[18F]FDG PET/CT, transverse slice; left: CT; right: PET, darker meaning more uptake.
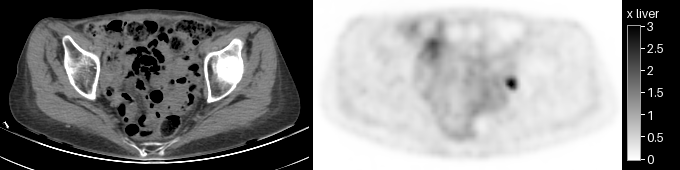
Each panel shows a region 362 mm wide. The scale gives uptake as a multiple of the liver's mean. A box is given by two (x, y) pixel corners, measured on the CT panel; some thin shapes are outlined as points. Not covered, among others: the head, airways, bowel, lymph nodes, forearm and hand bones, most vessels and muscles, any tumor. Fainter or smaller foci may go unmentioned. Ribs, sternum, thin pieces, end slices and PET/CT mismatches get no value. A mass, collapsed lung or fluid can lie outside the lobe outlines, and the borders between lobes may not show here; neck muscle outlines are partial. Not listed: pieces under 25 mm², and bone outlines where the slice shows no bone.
Pelvic level.
| Structure | Location | Uptake |
|---|---|---|
| left external iliac or femoral artery | (204, 39)-(211, 44) | - |
| right external iliac artery | (94, 38)-(99, 43) | - |
| left external iliac or femoral vein | (199, 43)-(206, 53) | - |
| right external iliac vein | (99, 44)-(103, 50) | - |
| left gluteus maximus | outline (269, 86) (267, 106) (250, 120) (194, 141) (184, 139) (191, 129) (215, 113) (240, 103) | mean uptake 0.3 times the liver's |
| right gluteus maximus | outline (34, 83) (48, 93) (99, 118) (125, 144) (83, 132) (47, 114) (36, 101) | mean uptake 0.3 times the liver's |
| left gluteus medius | (246, 39)-(274, 96) | mean uptake 0.3 times the liver's |
| right gluteus medius | (29, 34)-(57, 91) | mean uptake 0.3 times the liver's |
| left gluteus minimus | (236, 38)-(259, 91) | mean uptake 0.3 times the liver's |
| right gluteus minimus | outline (47, 35) (55, 42) (58, 60) (71, 88) (58, 79) (49, 64) (45, 53) | mean uptake 0.3 times the liver's |
| left iliopsoas | (206, 26)-(249, 50) | mean uptake 0.3 times the liver's |
| right iliopsoas | outline (56, 25) (61, 25) (90, 40) (98, 47) (98, 53) (94, 55) (87, 52) (69, 36) (59, 33) (55, 28) | - |
| left ilium and acetabulum | (204, 39)-(243, 102) | mean uptake 0.3 times the liver's |
| right ilium and acetabulum | (62, 36)-(99, 98) | mean uptake 0.4 times the liver's |
| coccyx or lowest sacrum | outline (177, 138) (178, 140) (167, 146) (162, 153) (152, 144) (146, 147) (145, 154) (141, 154) (135, 147) (126, 143) (128, 140) (139, 146) (144, 143) (167, 143) | - |
There is increased uptake at (194, 79)-(201, 87) (peak above 3 times the liver's mean, the top of the scale).